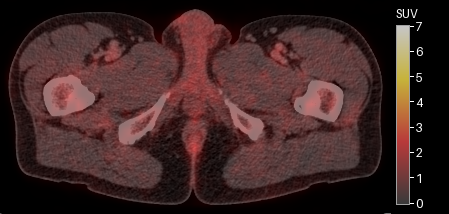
FDG PET/CT, axial view; PET fused with CT.
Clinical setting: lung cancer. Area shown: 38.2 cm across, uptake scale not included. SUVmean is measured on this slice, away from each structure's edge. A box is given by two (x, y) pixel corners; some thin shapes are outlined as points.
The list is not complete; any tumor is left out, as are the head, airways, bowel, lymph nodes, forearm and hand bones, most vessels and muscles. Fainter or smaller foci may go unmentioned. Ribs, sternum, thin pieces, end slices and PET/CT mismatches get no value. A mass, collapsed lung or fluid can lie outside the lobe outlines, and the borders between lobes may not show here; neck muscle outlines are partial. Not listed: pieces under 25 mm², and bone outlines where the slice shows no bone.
The slice passes through the pelvis.
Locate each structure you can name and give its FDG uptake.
On this slice:
- Left gluteus maximus: (227, 130)-(355, 186); SUVmean about 0.6
- Right gluteus maximus: (37, 125)-(159, 184); SUVmean about 0.6
- Right iliopsoas: (85, 67)-(96, 81)
- Left inferior pubic (ischiopubic) ramus and ischium: (225, 98)-(262, 140); SUVmean about 1.0
- Right inferior pubic (ischiopubic) ramus and ischium: outline (168, 92) (153, 126) (132, 143) (120, 141) (119, 125) (149, 110) (163, 93); SUVmean about 1.1
- Left femur: (295, 80)-(343, 121); SUVmean about 1.1
- Right femur: (43, 75)-(93, 115); SUVmean about 1.2